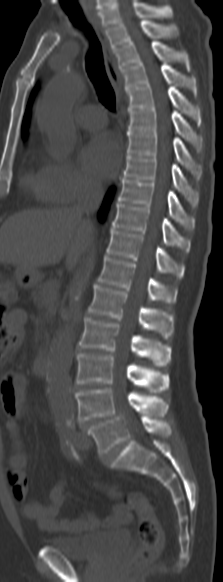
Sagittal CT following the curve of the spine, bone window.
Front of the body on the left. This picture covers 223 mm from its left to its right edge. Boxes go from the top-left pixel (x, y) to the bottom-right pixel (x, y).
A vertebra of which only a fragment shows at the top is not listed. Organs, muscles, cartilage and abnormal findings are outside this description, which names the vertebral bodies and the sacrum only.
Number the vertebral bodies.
Vertebral levels from the top down:
- T1: (101, 7) to (119, 23)
- T2: (107, 27) to (127, 44)
- T3: (116, 45) to (138, 65)
- T4: (123, 66) to (147, 86)
- T5: (129, 87) to (153, 107)
- T6: (129, 111) to (155, 131)
- T7: (129, 132) to (155, 155)
- T8: (126, 159) to (155, 179)
- T9: (120, 180) to (153, 203)
- T10: (114, 207) to (148, 230)
- T11: (109, 231) to (142, 257)
- T12: (100, 259) to (133, 287)
- L1: (90, 286) to (125, 317)
- L2: (81, 319) to (118, 349)
- L3: (77, 354) to (111, 383)
- L4: (77, 390) to (113, 419)
- L5: (90, 417) to (127, 452)
- Sacrum and coccyx: (111, 438) to (195, 569)